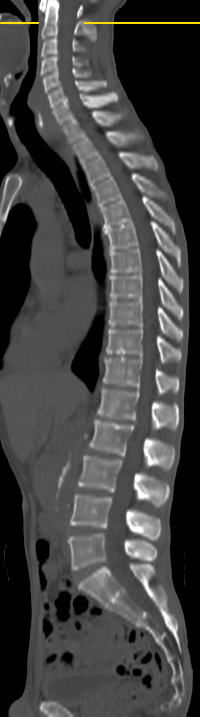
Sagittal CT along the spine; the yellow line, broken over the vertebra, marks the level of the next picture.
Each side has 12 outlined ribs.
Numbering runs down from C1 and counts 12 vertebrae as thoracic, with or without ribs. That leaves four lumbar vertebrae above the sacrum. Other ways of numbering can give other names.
The slice is at C2.
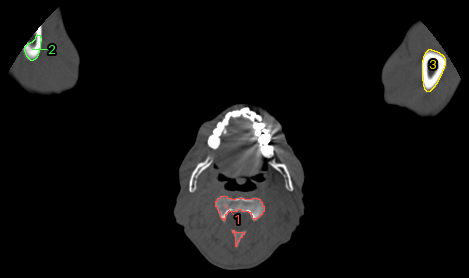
Transverse CT slice, bone window.
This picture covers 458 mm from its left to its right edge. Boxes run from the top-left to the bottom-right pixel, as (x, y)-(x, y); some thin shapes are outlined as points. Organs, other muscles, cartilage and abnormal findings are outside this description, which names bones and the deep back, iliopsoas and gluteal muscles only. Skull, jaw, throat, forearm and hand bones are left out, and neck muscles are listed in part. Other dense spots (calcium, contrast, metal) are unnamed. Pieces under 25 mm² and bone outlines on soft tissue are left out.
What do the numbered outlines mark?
1: C2
2: right humerus
3: left humerus